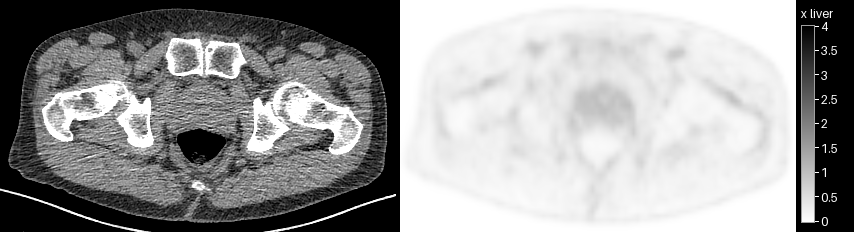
PET/CT with FDG, axial slice; left: CT; right: PET, darker meaning more uptake.
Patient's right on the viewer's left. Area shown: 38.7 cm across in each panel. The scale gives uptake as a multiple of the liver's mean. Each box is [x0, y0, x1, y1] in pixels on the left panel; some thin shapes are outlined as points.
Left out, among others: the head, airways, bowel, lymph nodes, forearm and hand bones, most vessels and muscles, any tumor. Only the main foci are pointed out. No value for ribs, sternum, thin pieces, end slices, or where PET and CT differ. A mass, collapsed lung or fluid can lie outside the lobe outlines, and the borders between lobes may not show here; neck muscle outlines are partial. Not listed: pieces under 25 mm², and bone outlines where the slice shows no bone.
The slice passes through the pelvis.
Left femoral artery: [275, 47, 285, 57]. Right femoral artery: [126, 41, 134, 51]. Left femoral vein at [266, 49, 276, 60]. Right femoral vein: [132, 42, 142, 54]. Left gluteus maximus, [215, 152, 351, 206], mean uptake 0.2 times the liver's. Right gluteus maximus [42, 141, 179, 203]: mean uptake 0.2 times the liver's. Left iliopsoas, [283, 55, 331, 94], mean uptake 0.3 times the liver's. The right iliopsoas is at [91, 50, 124, 74], mean uptake 0.2 times the liver's. Left acetabulum and ischium [248, 98, 288, 152]: mean uptake 0.2 times the liver's. Left pubic bone [205, 41, 245, 78]: mean uptake 0.5 times the liver's. Right ischium, [118, 98, 153, 148], mean uptake 0.2 times the liver's. Right pubic bone, [166, 38, 202, 75], mean uptake 0.5 times the liver's. Coccyx or lowest sacrum at [192, 181, 208, 189]. Left femur, [272, 81, 362, 154], mean uptake 0.2 times the liver's. Right femur, [42, 79, 130, 141], mean uptake 0.2 times the liver's.